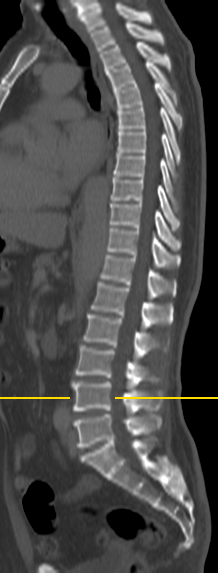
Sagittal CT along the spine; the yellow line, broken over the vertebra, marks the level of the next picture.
The line crosses the L4 vertebral body.
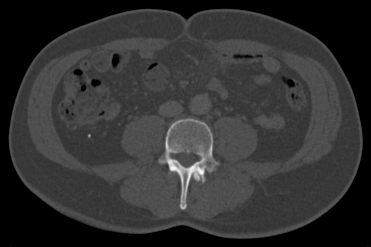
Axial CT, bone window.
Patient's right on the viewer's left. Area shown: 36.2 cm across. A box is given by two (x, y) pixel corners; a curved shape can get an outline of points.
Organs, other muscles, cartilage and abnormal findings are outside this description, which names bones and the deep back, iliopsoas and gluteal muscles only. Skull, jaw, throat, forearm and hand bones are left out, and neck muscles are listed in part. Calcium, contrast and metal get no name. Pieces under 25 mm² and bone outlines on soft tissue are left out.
Part of L3: (194, 173)-(200, 180). L4: (159, 119)-(218, 209). Left paraspinal muscles at (191, 170)-(249, 217). Right paraspinal muscles at (122, 170)-(178, 214). The left psoas muscle is at (216, 118)-(255, 158). Right psoas muscle at (124, 116)-(164, 155).